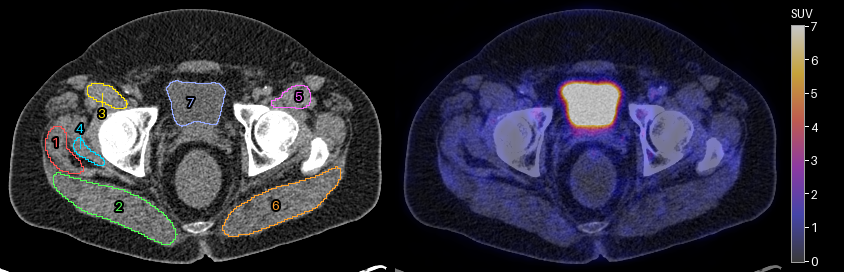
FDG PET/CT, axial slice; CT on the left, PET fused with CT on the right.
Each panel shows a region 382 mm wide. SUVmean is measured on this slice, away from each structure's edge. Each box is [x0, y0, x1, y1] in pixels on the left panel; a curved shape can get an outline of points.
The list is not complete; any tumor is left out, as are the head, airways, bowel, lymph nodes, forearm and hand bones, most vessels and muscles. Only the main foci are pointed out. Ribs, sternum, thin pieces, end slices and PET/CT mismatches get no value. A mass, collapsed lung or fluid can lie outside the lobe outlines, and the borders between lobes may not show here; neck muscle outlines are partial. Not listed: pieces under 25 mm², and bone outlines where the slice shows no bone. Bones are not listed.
Pelvis.
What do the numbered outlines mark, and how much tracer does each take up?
1: right gluteus medius, SUVmean about 0.9
2: right gluteus maximus, SUVmean about 0.7
3: right iliopsoas, SUVmean about 0.9
4: right gluteus minimus
5: left iliopsoas, SUVmean about 0.8
6: left gluteus maximus, SUVmean about 0.6
7: urinary bladder, peak over SUV 7, where the scale ends
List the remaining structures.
Left external iliac or femoral artery: [262, 86, 272, 94]
Right external iliac or femoral artery: [124, 85, 132, 93]
Left external iliac or femoral vein: [253, 88, 263, 99]
Right external iliac or femoral vein: [133, 89, 141, 99]